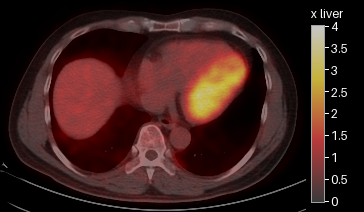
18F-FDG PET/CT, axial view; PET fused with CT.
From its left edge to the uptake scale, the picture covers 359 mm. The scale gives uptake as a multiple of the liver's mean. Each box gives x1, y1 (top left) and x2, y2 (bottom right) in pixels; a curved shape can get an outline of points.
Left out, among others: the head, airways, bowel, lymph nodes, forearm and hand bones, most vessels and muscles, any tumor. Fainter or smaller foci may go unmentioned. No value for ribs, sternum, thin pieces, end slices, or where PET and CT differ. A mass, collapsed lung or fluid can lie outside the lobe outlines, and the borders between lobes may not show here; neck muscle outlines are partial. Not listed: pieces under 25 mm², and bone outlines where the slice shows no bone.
Level of the lung bases and upper abdomen.
Liver x1=52 y1=59 x2=119 y2=137: mean uptake on this slice 1.0 times the whole liver's mean. The left lower lobe is at x1=177 y1=86 x2=265 y2=174 and x1=252 y1=65 x2=259 y2=72, mean uptake 0.2 times the liver's. Right lower lobe, x1=52 y1=106 x2=149 y2=172 and x1=50 y1=70 x2=58 y2=95, mean uptake 0.5 times the liver's. Right middle lobe x1=54 y1=29 x2=142 y2=74: mean uptake 0.3 times the liver's. Left upper lobe at x1=247 y1=52 x2=265 y2=89. Myocardium outline 228,49 239,54 245,62 246,76 243,85 229,105 216,117 202,121 190,118 180,104 179,88 204,60: mean uptake 1.4 times the liver's. Right atrium x1=138 y1=62 x2=174 y2=107: mean uptake 0.8 times the liver's. Left ventricle, x1=185 y1=57 x2=240 y2=112, mean uptake 2.7 times the liver's. Right ventricle, x1=156 y1=40 x2=228 y2=88, mean uptake 0.8 times the liver's. Aorta, x1=170 y1=127 x2=190 y2=149, mean uptake 0.7 times the liver's. The inferior vena cava is at x1=141 y1=95 x2=163 y2=113. Left deep back muscles x1=154 y1=170 x2=187 y2=190: mean uptake 0.3 times the liver's. Right deep back muscles, x1=114 y1=169 x2=146 y2=190, mean uptake 0.4 times the liver's. Sternum: x1=148 y1=20 x2=180 y2=31. Vertebrae (parts of two levels), x1=126 y1=126 x2=174 y2=174 and x1=147 y1=168 x2=153 y2=177, mean uptake 0.7 times the liver's. The right ribs are at x1=71 y1=29 x2=85 y2=38 and x1=51 y1=49 x2=60 y2=63 and x1=44 y1=77 x2=50 y2=93 and x1=45 y1=107 x2=49 y2=123 and x1=53 y1=146 x2=80 y2=174. The left ribs are at x1=237 y1=31 x2=246 y2=40 and x1=257 y1=47 x2=266 y2=61 and x1=265 y1=73 x2=270 y2=89 and x1=261 y1=104 x2=266 y2=122 and x1=218 y1=148 x2=253 y2=180.